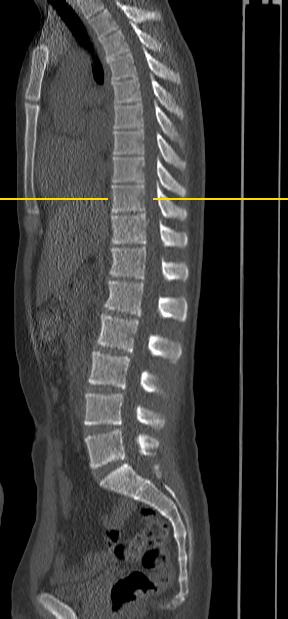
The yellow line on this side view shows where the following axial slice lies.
The slice is at T10.
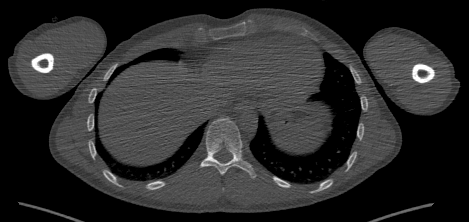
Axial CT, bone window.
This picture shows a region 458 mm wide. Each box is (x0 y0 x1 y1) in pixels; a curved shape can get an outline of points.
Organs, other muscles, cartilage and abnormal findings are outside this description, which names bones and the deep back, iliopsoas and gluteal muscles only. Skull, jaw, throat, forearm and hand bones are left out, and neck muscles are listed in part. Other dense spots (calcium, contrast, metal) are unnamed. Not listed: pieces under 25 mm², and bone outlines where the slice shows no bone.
The T10 vertebra is at (199 118 255 177). Left 5th rib at (351 68 360 84). Left 6th rib at (361 96 366 110). Left 7th rib: (357 124 363 139). Left 8th rib: (347 152 355 169). Left 9th rib at (313 180 332 192). The left 10th rib is at (272 177 289 187). Right 5th rib at (104 64 116 80). The right 6th rib is at (88 88 95 102). The right 7th rib is at (87 115 93 130). The right 8th rib is at (88 142 95 158). The right 9th rib is at (104 170 121 186). The right 10th rib is at (147 181 164 189). The sternum is at (209 22 246 39). The left humerus is at (411 63 434 83). The right humerus is at (31 53 54 73). Left deep back muscles: (227 172 281 201). Right deep back muscles at (167 169 218 200).